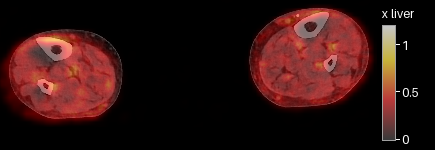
[18F]FDG PET/CT, axial slice; PET fused with CT.
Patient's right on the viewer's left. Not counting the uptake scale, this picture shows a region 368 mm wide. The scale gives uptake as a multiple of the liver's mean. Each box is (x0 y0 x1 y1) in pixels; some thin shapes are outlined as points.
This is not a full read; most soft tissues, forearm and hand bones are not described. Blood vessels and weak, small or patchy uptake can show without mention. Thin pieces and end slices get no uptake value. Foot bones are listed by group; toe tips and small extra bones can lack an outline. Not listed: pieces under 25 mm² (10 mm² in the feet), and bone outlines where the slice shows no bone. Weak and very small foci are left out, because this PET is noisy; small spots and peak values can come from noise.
The slice passes through the lower legs.
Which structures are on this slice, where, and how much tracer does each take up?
| Structure | Location | Uptake |
|---|---|---|
| left fibula | (324 54 336 71) | - |
| right fibula | (38 78 52 94) | - |
| left tibia | (294 11 329 37) | mean uptake 0.1 times the liver's |
| right tibia | (36 35 72 60) | mean uptake 0.3 times the liver's |